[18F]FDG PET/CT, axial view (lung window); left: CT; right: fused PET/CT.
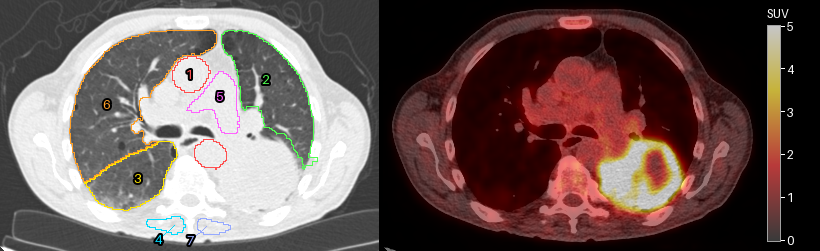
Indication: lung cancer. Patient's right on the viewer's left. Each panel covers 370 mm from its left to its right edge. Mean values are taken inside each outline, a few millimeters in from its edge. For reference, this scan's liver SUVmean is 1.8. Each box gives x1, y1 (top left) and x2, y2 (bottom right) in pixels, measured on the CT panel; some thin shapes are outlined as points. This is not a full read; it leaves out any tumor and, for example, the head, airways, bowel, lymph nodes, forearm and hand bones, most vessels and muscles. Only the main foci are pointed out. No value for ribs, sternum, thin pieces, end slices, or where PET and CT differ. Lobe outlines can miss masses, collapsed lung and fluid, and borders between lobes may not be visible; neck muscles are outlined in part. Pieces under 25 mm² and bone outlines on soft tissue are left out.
Thoracic level.
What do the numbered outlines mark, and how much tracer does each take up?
1: aorta, mean SUV 1.4, below the liver
2: upper lobe of the left lung, mean SUV 0.5, well below the liver
3: lower lobe of the right lung, mean SUV 0.6, well below the liver
4: right paraspinal muscles, mean SUV 0.8
5: pulmonary artery, mean SUV 1.4, below the liver
6: upper lobe of the right lung, mean SUV 0.5, well below the liver
7: left paraspinal muscles, mean SUV 0.8
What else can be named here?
Left scapula: outline 338,142 345,145 343,154 331,161 324,182 305,198 304,192 312,190 320,182 327,168 330,153
Right scapula: outline 39,133 44,134 47,138 54,157 56,172 62,179 70,183 70,189 55,175 49,151 34,141 34,137
Sternum: x1=176 y1=16 x2=208 y2=28
Vertebrae (parts of two levels): x1=157 y1=162 x2=225 y2=218 and x1=187 y1=219 x2=193 y2=231; mean SUV 1.8
Right ribs: x1=83 y1=44 x2=109 y2=72 and x1=63 y1=98 x2=73 y2=121 and x1=63 y1=141 x2=71 y2=160 and x1=70 y1=170 x2=80 y2=187 and x1=163 y1=189 x2=167 y2=198 and x1=89 y1=202 x2=119 y2=221
Left ribs: x1=272 y1=41 x2=300 y2=70 and x1=311 y1=98 x2=319 y2=120 and x1=311 y1=142 x2=319 y2=158 and x1=298 y1=176 x2=310 y2=194 and x1=214 y1=193 x2=222 y2=200 and x1=260 y1=207 x2=288 y2=224
An area of increased uptake lies in the chest, left of the midline, next to a left rib, covering x1=214 y1=135 x2=302 y2=212; peak above the display maximum of SUV 5.